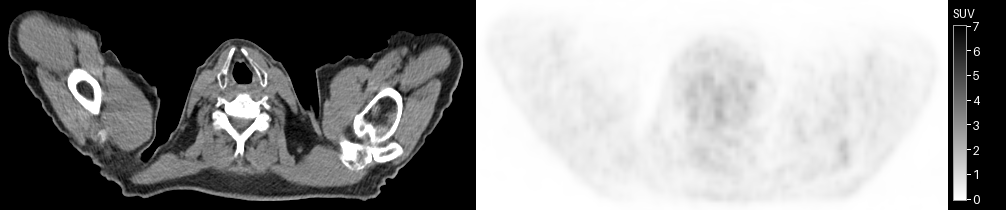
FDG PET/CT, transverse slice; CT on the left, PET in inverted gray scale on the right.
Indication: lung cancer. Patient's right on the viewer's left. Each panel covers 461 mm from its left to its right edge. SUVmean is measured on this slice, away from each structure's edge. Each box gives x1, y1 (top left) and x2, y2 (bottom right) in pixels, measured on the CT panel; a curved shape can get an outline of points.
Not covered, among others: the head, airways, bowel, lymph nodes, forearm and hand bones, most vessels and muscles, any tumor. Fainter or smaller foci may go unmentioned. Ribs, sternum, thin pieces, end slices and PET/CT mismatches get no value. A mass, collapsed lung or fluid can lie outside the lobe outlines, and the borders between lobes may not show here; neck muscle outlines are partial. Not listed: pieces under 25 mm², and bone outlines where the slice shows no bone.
Level of the middle cervical spine.
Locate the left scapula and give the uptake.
At x1=367 y1=141 x2=402 y2=162; SUVmean about 0.5.
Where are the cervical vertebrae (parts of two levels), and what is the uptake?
At x1=215 y1=96 x2=270 y2=115 and outline 255,110 258,116 267,114 267,127 255,129 242,142 242,152 235,155 237,141 224,127 214,126 212,113 219,111 224,114 228,124 241,134 257,120 257,115 251,117; SUVmean about 1.5.
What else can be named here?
Right deep back muscles (part): x1=205 y1=140 x2=229 y2=164; SUVmean about 1.0
Left humerus: x1=353 y1=88 x2=401 y2=146; SUVmean about 0.6
Left clavicle: x1=338 y1=140 x2=371 y2=167; SUVmean about 0.8
Left deep back muscles (part): x1=248 y1=143 x2=270 y2=167; SUVmean about 0.6
Right humerus: x1=68 y1=70 x2=102 y2=115; SUVmean about 0.5